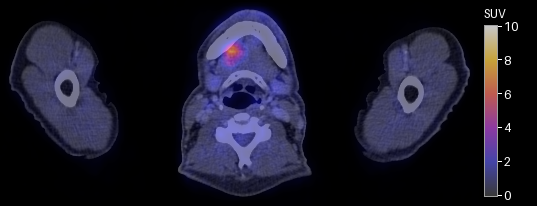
[18F]FDG PET/CT, transverse slice; fused image.
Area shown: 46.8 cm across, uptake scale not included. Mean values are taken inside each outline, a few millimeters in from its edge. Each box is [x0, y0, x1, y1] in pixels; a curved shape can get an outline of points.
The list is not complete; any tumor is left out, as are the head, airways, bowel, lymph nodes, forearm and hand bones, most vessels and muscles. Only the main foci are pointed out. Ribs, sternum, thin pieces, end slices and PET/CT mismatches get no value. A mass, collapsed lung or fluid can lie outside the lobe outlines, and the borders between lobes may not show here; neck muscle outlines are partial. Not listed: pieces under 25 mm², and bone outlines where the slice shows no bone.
Level of the middle cervical spine.
[{"structure": "left deep back muscles (part)", "location": "[254, 153, 264, 166]"}, {"structure": "right deep back muscles (part)", "location": "[220, 161, 228, 168]"}, {"structure": "left humerus", "location": "[398, 76, 422, 113]", "uptake": "SUVmean about 0.4"}, {"structure": "right humerus", "location": "[55, 69, 78, 107]", "uptake": "SUVmean about 0.5"}, {"structure": "cervical vertebrae (parts of two levels)", "location": "[234, 113, 248, 120] and outline 251,118 257,119 258,127 268,124 270,135 251,149 248,155 250,165 243,163 238,166 240,158 234,147 218,140 215,133 217,127 227,129 229,119 242,127 247,126", "uptake": "SUVmean about 1.6"}]
A focus of increased uptake lies at the level of the middle of the neck, over 4 cm in front of the spine, near the midline, at [223, 42, 243, 65]; peak SUV 6.9 in this picture.